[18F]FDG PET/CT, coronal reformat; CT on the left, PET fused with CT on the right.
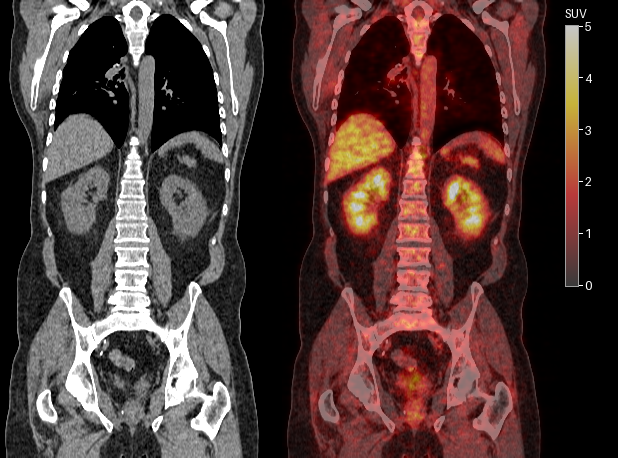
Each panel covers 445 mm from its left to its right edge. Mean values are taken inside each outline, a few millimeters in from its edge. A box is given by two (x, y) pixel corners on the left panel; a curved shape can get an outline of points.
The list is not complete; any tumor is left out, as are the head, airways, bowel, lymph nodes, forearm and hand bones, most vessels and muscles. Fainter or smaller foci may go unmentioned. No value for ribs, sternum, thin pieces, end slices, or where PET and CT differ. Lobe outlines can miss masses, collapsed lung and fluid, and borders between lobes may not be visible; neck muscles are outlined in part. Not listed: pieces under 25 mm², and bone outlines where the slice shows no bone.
The plane lies in the back part of the trunk.
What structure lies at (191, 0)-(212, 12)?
Left clavicle, SUVmean 0.4.
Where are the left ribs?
At (150, 13)-(157, 20) and (180, 19)-(191, 29) and (203, 45)-(208, 55) and (214, 73)-(218, 83) and (218, 92)-(221, 102) and (219, 107)-(224, 117) and (221, 122)-(225, 134) and (222, 145)-(226, 157) and (225, 169)-(228, 181) and (222, 205)-(226, 213) and (212, 237)-(215, 243).
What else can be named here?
Right ilium, acetabulum and ischium: outline (62, 287) (69, 287) (75, 320) (82, 327) (88, 327) (89, 325) (91, 337) (96, 343) (96, 346) (89, 353) (89, 369) (91, 370) (92, 382) (96, 390) (97, 408) (110, 422) (110, 431) (104, 427) (104, 424) (94, 412) (85, 410) (76, 399) (76, 396) (66, 386) (68, 374) (76, 358) (76, 334) (67, 306) (60, 296); SUVmean 0.9
Left ilium and acetabulum: (165, 282)-(199, 408); SUVmean 1.0
Right femur: (37, 389)-(56, 421); SUVmean 0.5
Right gluteus medius: (31, 297)-(67, 386); SUVmean 0.8
Left kidney: (160, 175)-(206, 234); SUVmean 3.3
Right clavicle: (68, 0)-(88, 10); SUVmean 0.5
Right lower lobe: (54, 56)-(127, 147); SUVmean 0.5
Right gluteus maximus: (29, 360)-(35, 374)
Right deep back muscles: (117, 0)-(128, 3)
Left scapula: outline (201, 9) (204, 9) (214, 21) (224, 21) (225, 23) (232, 89) (237, 101) (236, 113) (233, 113) (232, 110) (230, 71) (225, 39) (212, 25) (200, 20) (199, 13) and (234, 0)-(239, 1); SUVmean 0.9
Left iliacus: (169, 300)-(187, 326); SUVmean 0.7
Left deep back muscles: (144, 0)-(154, 5)
Right scapula: outline (60, 4) (65, 8) (78, 8) (78, 16) (74, 20) (69, 20) (59, 25) (52, 34) (37, 83) (34, 108) (32, 108) (31, 84) (35, 64) (39, 56) (44, 52) (48, 42) (51, 21) (54, 16) (53, 8); SUVmean 1.0
Aorta: (137, 56)-(155, 144); SUVmean 1.8
Right kidney: (62, 167)-(108, 232); SUVmean 3.5
Pancreas: (181, 158)-(196, 168); SUVmean 2.4
Right psoas: (92, 221)-(113, 299); SUVmean 0.8
Spleen: (158, 131)-(221, 162); SUVmean 1.7
Left lower lobe: (151, 56)-(220, 151); SUVmean 0.5
Vertebrae (parts of 13 levels): (123, 0)-(149, 10) and (123, 11)-(149, 33) and (127, 34)-(145, 50) and (129, 51)-(143, 63) and (131, 139)-(136, 140) and (127, 141)-(138, 159) and (123, 161)-(141, 177) and (120, 180)-(143, 198) and (116, 199)-(146, 219) and (114, 223)-(148, 241) and (115, 248)-(147, 266) and (115, 270)-(146, 290) and (108, 291)-(149, 311); SUVmean 1.9
Right iliacus: (74, 298)-(88, 324)
Left upper lobe: (145, 15)-(213, 82); SUVmean 0.4
Liver: (45, 114)-(112, 179); SUVmean 3.0
Left gluteus medius: (194, 295)-(228, 378); SUVmean 0.8
Right ribs: (116, 15)-(121, 20) and (78, 24)-(87, 35) and (64, 51)-(67, 61) and (56, 69)-(61, 82) and (53, 84)-(58, 95) and (49, 99)-(54, 110) and (49, 114)-(53, 125) and (46, 133)-(51, 145) and (43, 158)-(47, 170) and (42, 190)-(44, 202) and (48, 227)-(51, 236)
Left psoas: (147, 221)-(169, 299); SUVmean 0.8
Left inferior pubic (ischiopubic) ramus and ischium: (152, 415)-(162, 431)
Right upper lobe: (68, 17)-(125, 65); SUVmean 0.5
Sacrum: (92, 312)-(165, 342); SUVmean 1.6
Left femur: (175, 375)-(229, 440); SUVmean 0.6
Right gluteus minimus: outline (71, 342) (73, 342) (74, 345) (74, 354) (70, 367) (65, 376) (61, 379) (61, 382) (57, 382) (57, 379) (64, 371) (69, 359) (69, 345)
Left gluteus minimus: outline (189, 330) (194, 332) (193, 341) (199, 358) (206, 368) (208, 380) (203, 380) (200, 376) (191, 356) (191, 351) (188, 348); SUVmean 1.1
On PET there is increased uptake at (167, 182)-(176, 198), (184, 216)-(196, 222) and (189, 208)-(192, 211), in or next to the left kidney (brightest of these: peak above SUV 5, the top of the scale). Increased uptake in or close to the right kidney lies at (69, 203)-(78, 211), (72, 191)-(81, 196) and (92, 175)-(100, 187); brightest of these: peak above SUV 5, the top of the scale.